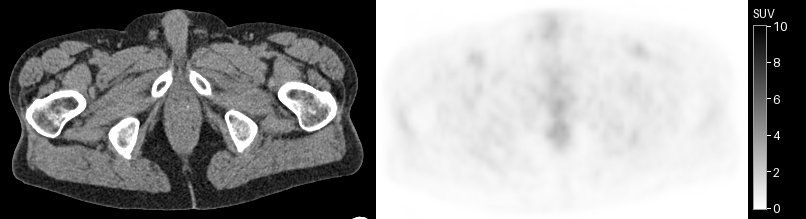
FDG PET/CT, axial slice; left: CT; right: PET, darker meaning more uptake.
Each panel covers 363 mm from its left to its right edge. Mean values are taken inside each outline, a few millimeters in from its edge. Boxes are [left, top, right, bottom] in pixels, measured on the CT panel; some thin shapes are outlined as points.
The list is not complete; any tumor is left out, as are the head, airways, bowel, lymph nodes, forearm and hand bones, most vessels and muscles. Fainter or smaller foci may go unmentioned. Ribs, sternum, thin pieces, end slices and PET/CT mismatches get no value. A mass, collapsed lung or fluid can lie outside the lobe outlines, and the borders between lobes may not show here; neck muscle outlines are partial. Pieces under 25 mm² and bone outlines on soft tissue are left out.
Pelvis.
| Structure | Location | Uptake |
|---|---|---|
| left gluteus maximus | [211, 129, 341, 188] | SUVmean 0.5 |
| right gluteus maximus | [29, 140, 167, 190] | SUVmean 0.5 |
| left iliopsoas | [276, 57, 298, 79] | SUVmean 0.8 |
| right iliopsoas | [65, 64, 90, 88] | SUVmean 0.9 |
| left ischium | [225, 111, 256, 151] | SUVmean 1.1 |
| left pubic bone | [189, 69, 211, 97] | SUVmean 1.0 |
| right ischium | [109, 117, 139, 157] | SUVmean 1.0 |
| right pubic bone | [152, 71, 171, 97] | SUVmean 1.2 |
| left femur | [278, 82, 336, 130] | SUVmean 0.6 |
| right femur | [26, 90, 86, 137] | SUVmean 0.6 |